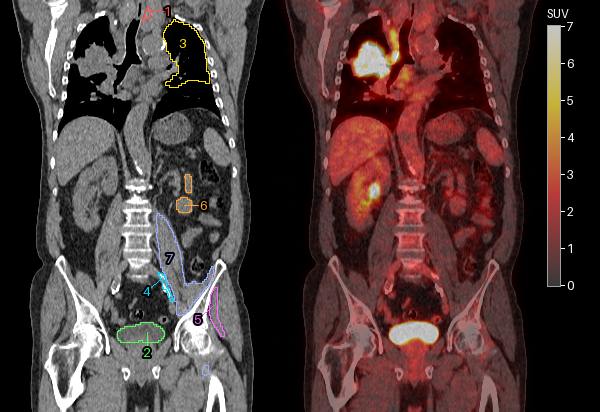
FDG PET/CT, coronal slice; CT on the left, PET fused with CT on the right.
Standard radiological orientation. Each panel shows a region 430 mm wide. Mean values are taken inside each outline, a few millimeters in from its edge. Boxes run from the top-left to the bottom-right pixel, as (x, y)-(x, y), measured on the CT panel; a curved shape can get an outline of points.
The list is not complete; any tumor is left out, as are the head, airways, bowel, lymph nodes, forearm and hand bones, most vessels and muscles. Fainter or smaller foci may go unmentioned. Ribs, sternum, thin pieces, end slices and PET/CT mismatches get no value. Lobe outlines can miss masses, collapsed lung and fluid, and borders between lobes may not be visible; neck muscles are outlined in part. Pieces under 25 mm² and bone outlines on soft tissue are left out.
The plane lies in the middle of the trunk.
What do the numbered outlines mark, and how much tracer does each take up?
1: left lobe of the thyroid
2: bladder, peak above the display maximum of SUV 7
3: upper lobe of the left lung, mean SUV 0.7
4: left iliac artery
5: left gluteus minimus, mean SUV 0.6
6: left kidney
7: left iliopsoas muscle, mean SUV 0.8
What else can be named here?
Left adrenal: (155, 144)-(166, 156)
Right adrenal: (112, 142)-(116, 151)
Right kidney: (72, 155)-(117, 231); mean SUV 2.4
Liver: (56, 116)-(114, 184); mean SUV 2.5
Lower lobe of the left lung: (154, 81)-(219, 117); mean SUV 0.8
Lower lobe of the right lung: (58, 75)-(128, 132); mean SUV 0.9
Upper lobe of the right lung: (74, 17)-(114, 59) and (68, 64)-(78, 74); mean SUV 0.6
Pancreas: (190, 155)-(194, 158)
Spleen: (203, 127)-(229, 166); mean SUV 1.9
Stomach with its contents: (154, 112)-(191, 143); mean SUV 1.7
Right lobe of the thyroid: (120, 6)-(127, 23); mean SUV 1.7
Left atrium: (143, 82)-(154, 93)
Aorta: (124, 103)-(148, 175) and (141, 36)-(162, 53); mean SUV 2.0
Right iliac artery: (111, 273)-(119, 291)
Left iliac vein: (141, 262)-(157, 276) and (168, 300)-(175, 314); mean SUV 2.0
Right iliac vein: (115, 258)-(126, 276) and (103, 296)-(109, 310); mean SUV 1.9
Portal or splenic vein: (187, 148)-(194, 154)
Pulmonary artery: (148, 58)-(164, 68); mean SUV 1.7
Left gluteus medius: (219, 272)-(238, 334); mean SUV 0.5
Right gluteus medius: (40, 268)-(63, 347); mean SUV 0.6
Right gluteus minimus: (56, 288)-(75, 342); mean SUV 0.7
Right iliopsoas muscle: outline (115, 199) (118, 202) (121, 213) (116, 271) (101, 298) (100, 306) (95, 308) (73, 286) (66, 268) (69, 268) (72, 275) (83, 273) (92, 281) (95, 280) (96, 245) (99, 241) (99, 234) (101, 233) (106, 213); mean SUV 0.8
Left iliac bone and acetabulum: outline (218, 258) (222, 260) (225, 267) (209, 294) (208, 304) (206, 305) (206, 327) (205, 329) (188, 330) (182, 338) (181, 336) (179, 337) (178, 347) (174, 349) (173, 339) (176, 324) (192, 308) (209, 286); mean SUV 1.1
Left ischiopubic ramus: (152, 365)-(159, 377)
Right iliac bone and acetabulum: outline (60, 255) (64, 258) (65, 272) (72, 286) (97, 311) (107, 337) (108, 353) (105, 351) (104, 343) (92, 332) (76, 332) (73, 330) (77, 319) (76, 305) (62, 273) (54, 265) (56, 258); mean SUV 1.1
Right ischiopubic ramus: (122, 367)-(130, 379)
Left femur: (181, 328)-(213, 355) and (206, 373)-(224, 411); mean SUV 0.6
Right femur: (45, 330)-(101, 411); mean SUV 0.7
Right humerus: (43, 0)-(65, 6); mean SUV 0.7
Right scapula: outline (65, 2) (64, 10) (54, 24) (56, 36) (49, 66) (50, 83) (55, 92) (52, 96) (49, 93) (49, 73) (45, 57) (46, 43) (51, 31) (52, 15) (50, 7) (61, 6); mean SUV 1.1
Vertebrae (parts of four levels): (132, 187)-(142, 190) and (127, 197)-(147, 203) and (123, 208)-(148, 226) and (123, 232)-(150, 250) and (129, 258)-(147, 265); mean SUV 2.0
Right ribs: (95, 11)-(103, 18) and (77, 24)-(84, 31) and (70, 41)-(73, 48) and (67, 52)-(71, 59) and (64, 62)-(69, 70) and (62, 77)-(67, 83) and (62, 92)-(65, 100) and (58, 109)-(62, 119) and (53, 131)-(56, 139) and (51, 157)-(53, 168) and (53, 187)-(55, 194)
Left ribs: (175, 15)-(183, 21) and (193, 24)-(200, 31) and (205, 41)-(208, 48) and (208, 58)-(212, 65) and (211, 71)-(215, 78) and (212, 84)-(218, 91) and (215, 99)-(221, 108) and (223, 116)-(227, 124) and (229, 139)-(233, 147) and (233, 167)-(235, 175)
Increased uptake in or close to the right kidney lies at (88, 184)-(106, 205); peak above the display maximum of SUV 7.
Increased uptake in the right lung field, in or next to the upper lobe of the right lung covers (79, 28)-(126, 78) (peak above the display maximum of SUV 7). A focus of increased uptake lies in the chest, near the midline, at (126, 67)-(135, 80); SUV up to 4.3 here. A focus of increased uptake lies in the chest, near the midline, at (126, 82)-(128, 87); SUV up to 3.8 here.